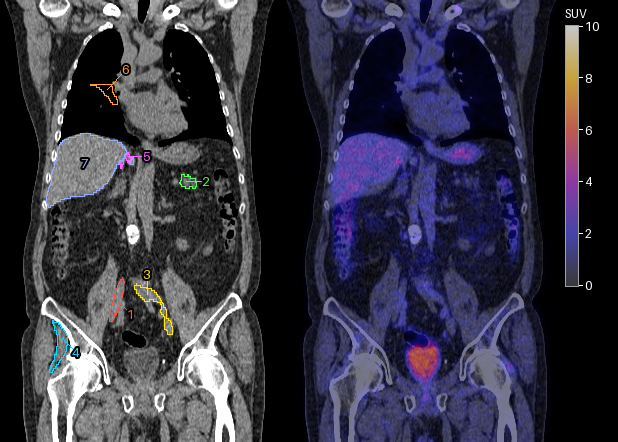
[18F]FDG PET/CT, coronal view; left: CT; right: fused PET/CT.
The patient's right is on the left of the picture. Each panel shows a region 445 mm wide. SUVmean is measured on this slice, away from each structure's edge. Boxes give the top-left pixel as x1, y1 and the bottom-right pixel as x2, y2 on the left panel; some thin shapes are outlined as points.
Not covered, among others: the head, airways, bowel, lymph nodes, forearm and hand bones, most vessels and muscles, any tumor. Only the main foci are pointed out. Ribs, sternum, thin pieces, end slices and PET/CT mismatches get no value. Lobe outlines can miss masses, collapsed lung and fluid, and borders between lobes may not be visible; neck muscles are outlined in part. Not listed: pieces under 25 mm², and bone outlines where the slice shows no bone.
The plane lies in the middle of the trunk.
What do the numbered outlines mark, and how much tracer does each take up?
1: right iliac vein, mean SUV 1.4
2: pancreas, mean SUV 1.0
3: left iliac vein, mean SUV 1.4
4: right gluteus minimus, mean SUV 0.8
5: IVC
6: middle lobe of the right lung
7: liver, mean SUV 2.4
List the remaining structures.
Left adrenal: x1=162 y1=195 x2=171 y2=207
Right adrenal: x1=111 y1=178 x2=124 y2=196
Bladder: x1=123 y1=346 x2=157 y2=377; SUV up to 6.6 here
Lower lobe of the left lung: outline 210,120 225,124 231,143 222,138 202,136 201,138 178,139 166,145 159,145 159,142 163,140 175,139 181,133 186,133 191,127 196,127; mean SUV 0.2
Lower lobe of the right lung: x1=59 y1=84 x2=136 y2=143; mean SUV 0.5
Upper lobe of the left lung: x1=163 y1=30 x2=224 y2=128; mean SUV 0.4
Upper lobe of the right lung: x1=73 y1=30 x2=121 y2=83; mean SUV 0.4
Stomach with its contents: x1=155 y1=142 x2=199 y2=164; mean SUV 2.7; within 1 cm of its outline or inside it: SUV up to 4.2 here
Left lobe of the thyroid: x1=147 y1=0 x2=159 y2=20; mean SUV 1.3
Right lobe of the thyroid: x1=129 y1=0 x2=136 y2=16; mean SUV 1.3
Heart muscle: x1=161 y1=99 x2=187 y2=136; mean SUV 1.3
Left atrium: x1=128 y1=92 x2=166 y2=132; mean SUV 1.3
Left ventricle: x1=161 y1=107 x2=177 y2=130
Aorta: x1=136 y1=165 x2=152 y2=248 and x1=136 y1=47 x2=161 y2=66; mean SUV 1.5
Left iliac artery: x1=169 y1=318 x2=172 y2=323
Right iliac artery: x1=115 y1=311 x2=121 y2=325
Portal or splenic vein: x1=172 y1=178 x2=177 y2=184
Pulmonary artery: x1=131 y1=69 x2=160 y2=83 and x1=120 y1=84 x2=124 y2=87; mean SUV 1.5
Left gluteus medius: x1=230 y1=311 x2=250 y2=362; mean SUV 0.9
Right gluteus medius: x1=32 y1=322 x2=53 y2=381; mean SUV 0.9
Left gluteus minimus: x1=218 y1=318 x2=234 y2=364; mean SUV 0.7
Left iliopsoas muscle: x1=163 y1=270 x2=223 y2=342; mean SUV 0.8
Right iliopsoas muscle: outline 109,262 112,262 114,268 113,293 105,323 100,331 99,340 93,342 74,321 71,321 64,314 63,309 67,309 80,318 89,316 89,294 108,267; mean SUV 0.9
Left iliac bone and acetabulum: outline 230,292 238,296 241,306 227,314 217,328 217,332 213,337 213,347 217,352 213,356 215,359 200,357 188,366 185,364 182,371 182,379 178,379 178,358 181,348 196,336 209,318 216,314 216,311 226,301; mean SUV 0.8
Left ischiopubic ramus: x1=155 y1=393 x2=163 y2=411; mean SUV 0.6
Right iliac bone and acetabulum: outline 49,296 64,316 74,322 100,348 107,365 109,383 104,381 103,373 100,372 99,374 93,366 85,362 71,362 67,359 71,345 66,331 53,317 42,314 42,303; mean SUV 0.8
Right ischiopubic ramus: x1=122 y1=395 x2=133 y2=411; mean SUV 0.7
Left clavicle: x1=163 y1=6 x2=178 y2=20; mean SUV 1.4
Right clavicle: x1=103 y1=4 x2=119 y2=16; mean SUV 0.5
Left femur: x1=187 y1=354 x2=234 y2=441; mean SUV 0.5
Right femur: x1=47 y1=360 x2=99 y2=441; mean SUV 0.5
Left humerus: x1=218 y1=0 x2=236 y2=8
Right humerus: x1=40 y1=0 x2=68 y2=18; mean SUV 0.5
Right ribs: x1=99 y1=22 x2=111 y2=31 and x1=84 y1=36 x2=90 y2=44 and x1=73 y1=60 x2=77 y2=68 and x1=68 y1=81 x2=70 y2=89 and x1=61 y1=99 x2=66 y2=108 and x1=57 y1=116 x2=62 y2=124 and x1=54 y1=131 x2=59 y2=141 and x1=52 y1=152 x2=55 y2=160 and x1=46 y1=172 x2=49 y2=183 and x1=42 y1=200 x2=46 y2=209
Left ribs: x1=175 y1=24 x2=186 y2=31 and x1=195 y1=36 x2=201 y2=44 and x1=208 y1=54 x2=212 y2=63 and x1=216 y1=73 x2=218 y2=81 and x1=219 y1=92 x2=223 y2=100 and x1=223 y1=107 x2=228 y2=115 and x1=227 y1=125 x2=232 y2=136 and x1=233 y1=148 x2=239 y2=158 and x1=239 y1=174 x2=243 y2=183 and x1=239 y1=202 x2=243 y2=213